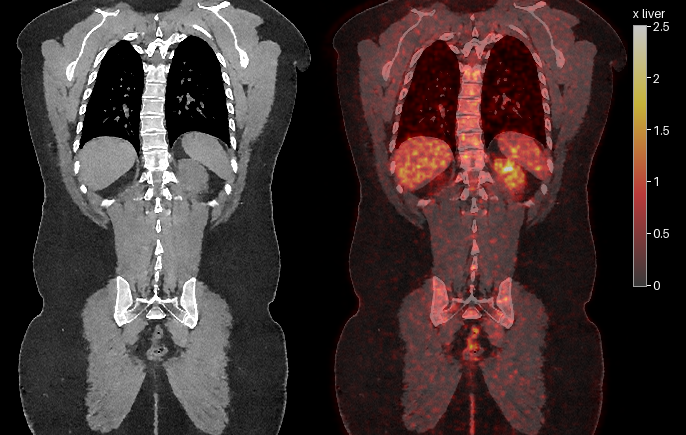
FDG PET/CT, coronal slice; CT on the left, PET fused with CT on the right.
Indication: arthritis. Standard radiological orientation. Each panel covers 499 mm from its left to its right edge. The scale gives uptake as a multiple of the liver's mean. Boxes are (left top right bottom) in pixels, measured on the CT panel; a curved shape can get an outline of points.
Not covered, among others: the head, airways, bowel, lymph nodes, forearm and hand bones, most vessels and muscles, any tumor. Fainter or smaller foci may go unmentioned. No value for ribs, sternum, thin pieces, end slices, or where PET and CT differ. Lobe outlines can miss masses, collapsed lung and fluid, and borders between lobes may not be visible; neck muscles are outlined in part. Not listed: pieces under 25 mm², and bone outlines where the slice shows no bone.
The plane lies in the back part of the trunk.
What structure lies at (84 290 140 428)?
Right gluteus maximus, mean uptake 0.2 times the liver's.
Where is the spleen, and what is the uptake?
At (182 131 231 178); mean uptake 0.9 times the liver's.
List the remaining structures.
Left gluteus maximus: (168 292 229 430); mean uptake 0.2 times the liver's
Left ribs: (192 25 210 36) and (177 35 184 40) and (169 51 173 56) and (216 54 225 65) and (165 65 168 71) and (222 74 229 84) and (226 89 231 99) and (227 104 232 113) and (229 119 234 130) and (230 137 235 149) and (232 160 236 171) and (170 172 175 181) and (225 185 229 194) and (209 201 217 205)
Right ribs: (124 32 137 39) and (133 45 142 53) and (94 49 106 66) and (143 64 146 71) and (88 72 95 84) and (83 89 90 99) and (79 104 85 114) and (76 122 81 133) and (73 141 78 151) and (74 161 78 174) and (140 172 145 181) and (80 185 85 193) and (100 200 112 205)
Left deep back muscles: (160 200 203 295) and (161 15 178 38); mean uptake 0.2 times the liver's
Right scapula: outline 96,9 102,9 108,12 116,11 116,13 105,15 102,23 95,26 90,31 90,33 84,40 81,53 76,59 72,75 70,79 68,79 66,75 66,66 79,54 83,39 87,32 91,29 91,27 98,24 102,19 103,16 101,12
Right gluteus medius: (106 280 115 304)
Left kidney: (178 157 207 186); mean uptake 1.6 times the liver's
Left scapula: outline 222,1 228,1 228,4 225,4 223,6 222,6 218,11 219,13 222,16 223,16 223,18 225,20 228,21 228,23 230,24 230,25 232,27 234,31 234,33 235,34 235,41 237,42 237,45 239,47 240,47 241,49 244,50 245,51 245,53 247,55 247,64 245,66 241,64 241,62 240,61 240,55 239,54 239,51 238,49 236,48 236,44 235,43 235,36 233,34 233,32 231,30 229,26 229,24 228,23 226,23 226,22 223,19 222,19 219,15 216,14 215,12 211,9 209,8 205,8 204,6 199,5 199,4 200,5 216,5 218,4 219,2 221,2; mean uptake 0.4 times the liver's
Right lower lobe: (79 54 142 151); mean uptake 0.3 times the liver's
Left gluteus medius: (197 281 207 309)
Right upper lobe: (97 39 137 75); mean uptake 0.3 times the liver's
Right ilium: (114 275 131 324); mean uptake 0.7 times the liver's
Liver: (79 136 134 188); here 1.0 times the whole liver's mean
Left ilium: (180 276 197 326); mean uptake 0.6 times the liver's
Left lower lobe: (166 44 229 145); mean uptake 0.3 times the liver's
Right deep back muscles: (110 202 156 296) and (138 19 156 43); mean uptake 0.2 times the liver's
Left upper lobe: (180 35 221 78); mean uptake 0.3 times the liver's
Vertebrae (parts of 16 levels): (154 14 157 19) and (156 26 160 34) and outline 174,31 177,31 178,34 174,37 174,41 170,41 167,46 158,43 147,45 156,37 164,40 167,39 and (145 46 153 54) and (160 46 167 56) and (160 62 163 64) and (146 65 165 81) and (143 82 165 98) and (140 97 164 113) and (140 115 165 131) and (141 131 167 149) and (143 149 168 168) and (147 170 151 181) and (163 170 167 181) and (165 187 171 199) and (143 189 150 199) and (174 195 181 198) and (154 196 160 210) and (168 209 169 213) and (155 219 160 230) and (154 239 162 253) and (154 256 160 268) and (154 271 158 279); mean uptake 1.0 times the liver's
Sacrum: outline 154,285 158,287 155,293 161,299 166,297 170,299 176,296 177,305 185,312 183,321 178,319 156,298 147,304 134,318 127,320 126,311 132,309 135,305 135,297 150,299 154,295 and (146 306 165 318); mean uptake 0.6 times the liver's
On PET there is increased uptake at (187 165 196 171), in or next to the left kidney (peak over 2.5 x liver, where the scale ends).